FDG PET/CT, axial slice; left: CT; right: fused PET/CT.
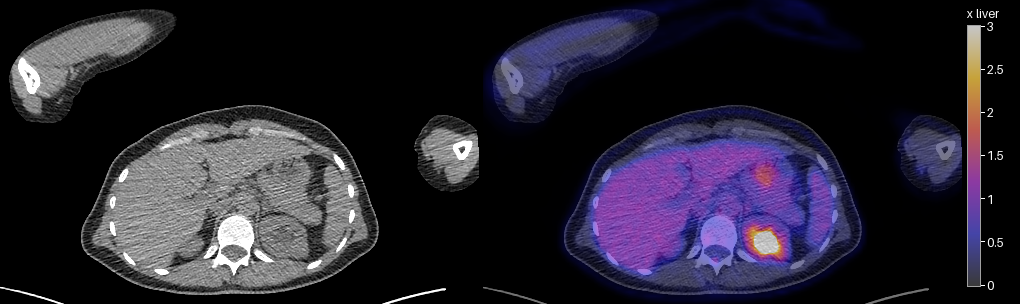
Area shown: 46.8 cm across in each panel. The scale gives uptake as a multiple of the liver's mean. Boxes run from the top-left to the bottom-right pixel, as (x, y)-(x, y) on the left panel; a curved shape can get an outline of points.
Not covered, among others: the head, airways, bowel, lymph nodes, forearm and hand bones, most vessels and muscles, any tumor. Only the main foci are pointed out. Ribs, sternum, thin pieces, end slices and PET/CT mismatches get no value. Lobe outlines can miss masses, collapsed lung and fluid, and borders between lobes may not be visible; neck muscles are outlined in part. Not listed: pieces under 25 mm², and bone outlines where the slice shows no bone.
Abdominal level.
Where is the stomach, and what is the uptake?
At (272, 158)-(311, 200); mean uptake 1.1 times the liver's.
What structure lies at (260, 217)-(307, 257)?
Left kidney, above 3 times the liver's mean, the top of the scale.
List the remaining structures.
Right kidney: (186, 241)-(199, 254)
Right humerus: (18, 58)-(39, 93); mean uptake 0.3 times the liver's
Left ribs: (335, 155)-(343, 169) and (348, 185)-(352, 195) and (350, 210)-(354, 221) and (336, 238)-(346, 251) and (254, 250)-(272, 261) and (308, 261)-(320, 267)
Right ribs: (119, 168)-(127, 181) and (110, 196)-(115, 206) and (110, 222)-(115, 235) and (204, 245)-(216, 257) and (124, 253)-(133, 264) and (155, 268)-(167, 274)
Spleen: (318, 166)-(348, 248); mean uptake 0.8 times the liver's
Left deep back muscles: (238, 264)-(298, 284); mean uptake 0.2 times the liver's
Pancreas: outline (263, 178) (271, 178) (286, 200) (302, 200) (310, 204) (314, 211) (309, 212) (305, 219) (287, 209) (280, 209) (272, 202)
Vertebra: (213, 216)-(254, 274); mean uptake 0.8 times the liver's
Inferior vena cava: (208, 197)-(230, 211)
Aorta: (237, 195)-(258, 216); mean uptake 0.9 times the liver's
Left adrenal gland: (263, 203)-(276, 214)
Right deep back muscles: (175, 262)-(229, 283); mean uptake 0.2 times the liver's
Left humerus: (453, 140)-(471, 159); mean uptake 0.2 times the liver's
Liver: (114, 137)-(310, 268); mean uptake on this slice 1.0 times the whole liver's mean
Right adrenal gland: (205, 212)-(216, 228)
Increased uptake in or close to the left kidney lies at (267, 229)-(297, 254); peak above 3 times the liver's mean, the top of the scale.